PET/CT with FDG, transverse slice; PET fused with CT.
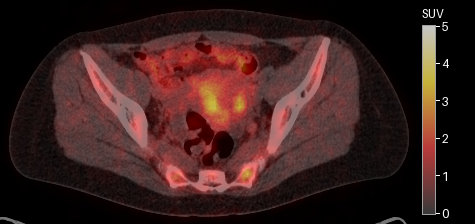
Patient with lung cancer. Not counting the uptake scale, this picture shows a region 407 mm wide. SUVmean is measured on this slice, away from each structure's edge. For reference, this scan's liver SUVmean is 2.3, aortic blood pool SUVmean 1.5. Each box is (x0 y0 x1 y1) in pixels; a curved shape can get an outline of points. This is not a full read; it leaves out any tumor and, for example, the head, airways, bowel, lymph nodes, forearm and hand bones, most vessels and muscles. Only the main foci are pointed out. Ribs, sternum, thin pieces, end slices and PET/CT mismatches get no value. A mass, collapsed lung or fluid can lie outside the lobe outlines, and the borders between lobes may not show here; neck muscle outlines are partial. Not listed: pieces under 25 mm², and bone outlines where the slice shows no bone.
Pelvis.
| Structure | Location | Uptake |
|---|---|---|
| right iliac artery | (149 74 157 82) | - |
| left iliac vein | (250 84 262 100) | - |
| right iliac vein | (152 83 162 99) | - |
| left gluteus maximus | outline 338,132 350,134 350,143 342,153 301,168 271,187 255,188 258,178 284,155 303,144 | SUVmean 0.4 |
| right gluteus maximus | outline 61,129 129,155 162,175 171,193 160,193 116,171 72,156 61,143 | SUVmean 0.4 |
| left gluteus medius | (294 57 356 140) | SUVmean 0.5 |
| right gluteus medius | outline 61,66 71,71 80,99 125,135 131,141 131,147 60,128 55,72 | SUVmean 0.5 |
| left gluteus minimus | outline 334,48 343,57 333,88 310,110 303,111 304,103 320,87 327,51 | SUVmean 0.5 |
| right gluteus minimus | outline 73,58 82,63 91,87 116,115 117,123 87,102 73,76 | SUVmean 0.7 |
| left iliopsoas | (258 40 319 99) | SUVmean 0.5 |
| right iliopsoas | (90 49 149 102) | SUVmean 0.6 |
| left ilium | outline 323,38 330,40 319,85 297,112 290,130 276,150 269,153 267,144 275,106 304,79 | SUVmean 1.0 |
| right ilium | outline 81,52 96,63 121,94 139,104 146,121 145,147 130,136 118,115 101,99 93,87 | SUVmean 1.0 |
| sacrum | (166 160 260 191) | SUVmean 1.7 |